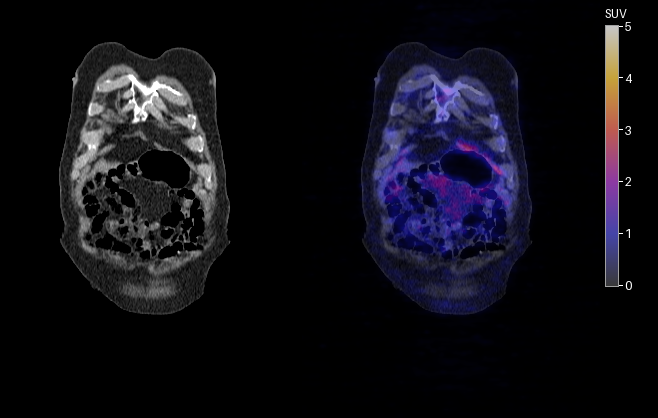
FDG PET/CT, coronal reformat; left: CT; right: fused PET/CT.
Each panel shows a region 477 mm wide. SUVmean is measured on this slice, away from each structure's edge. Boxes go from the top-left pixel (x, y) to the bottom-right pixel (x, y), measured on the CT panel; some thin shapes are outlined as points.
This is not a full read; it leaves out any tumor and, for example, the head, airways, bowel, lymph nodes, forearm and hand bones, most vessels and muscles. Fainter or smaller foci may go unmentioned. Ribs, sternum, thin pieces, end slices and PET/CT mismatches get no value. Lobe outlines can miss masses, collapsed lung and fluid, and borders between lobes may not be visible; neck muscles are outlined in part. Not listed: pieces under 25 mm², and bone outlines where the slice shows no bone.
The plane lies in the front part of the trunk.
Anatomy and uptake:
- Liver: (91, 159) to (117, 173)
- Stomach: (135, 148) to (190, 186); SUVmean 0.3
- Sternum: (131, 75) to (153, 121)
- Left rib: (200, 139) to (202, 151)